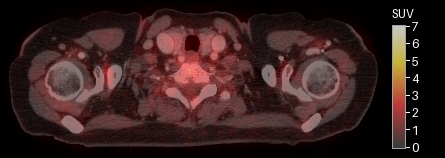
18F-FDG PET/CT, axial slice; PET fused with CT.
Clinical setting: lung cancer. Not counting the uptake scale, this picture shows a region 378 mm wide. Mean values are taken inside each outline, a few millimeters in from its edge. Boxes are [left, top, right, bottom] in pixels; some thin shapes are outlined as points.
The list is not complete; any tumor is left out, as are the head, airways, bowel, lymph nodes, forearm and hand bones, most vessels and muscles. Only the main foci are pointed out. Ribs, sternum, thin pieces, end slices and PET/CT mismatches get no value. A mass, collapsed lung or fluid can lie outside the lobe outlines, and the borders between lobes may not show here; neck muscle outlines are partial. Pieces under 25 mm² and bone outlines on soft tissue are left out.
The slice passes through the thoracic inlet.
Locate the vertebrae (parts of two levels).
At [172, 64, 231, 82] and [192, 85, 215, 108] and [221, 90, 229, 99] and [167, 92, 189, 106].
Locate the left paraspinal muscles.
At [196, 100, 222, 122].
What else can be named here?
Right clavicle: [107, 65, 121, 90]
Right paraspinal muscles: [158, 101, 183, 120]
Left scapula: outline 287,67 291,69 289,83 294,88 301,86 313,100 302,100 291,93 281,91 282,74 and [302, 113, 320, 131]
Left lobe of the thyroid: [199, 33, 211, 55]
Left humerus: [301, 60, 339, 100]
Left clavicle: [262, 65, 276, 86]
Right lobe of the thyroid: [171, 32, 186, 53]
Right humerus: [45, 61, 84, 101]
Right scapula: outline 98,69 104,76 103,92 93,94 79,102 73,101 84,87 92,89 95,86 95,71 and [62, 115, 82, 132]